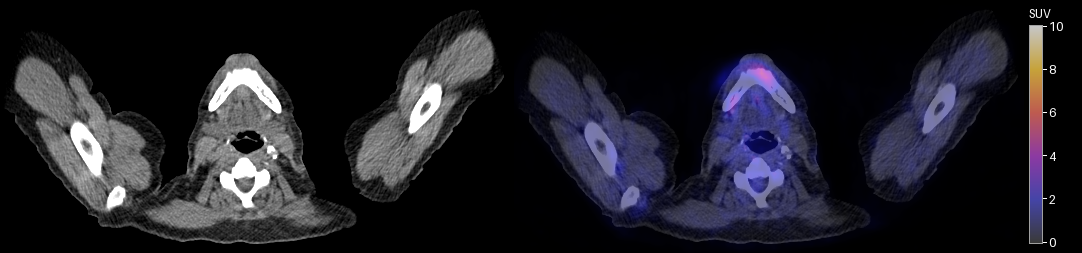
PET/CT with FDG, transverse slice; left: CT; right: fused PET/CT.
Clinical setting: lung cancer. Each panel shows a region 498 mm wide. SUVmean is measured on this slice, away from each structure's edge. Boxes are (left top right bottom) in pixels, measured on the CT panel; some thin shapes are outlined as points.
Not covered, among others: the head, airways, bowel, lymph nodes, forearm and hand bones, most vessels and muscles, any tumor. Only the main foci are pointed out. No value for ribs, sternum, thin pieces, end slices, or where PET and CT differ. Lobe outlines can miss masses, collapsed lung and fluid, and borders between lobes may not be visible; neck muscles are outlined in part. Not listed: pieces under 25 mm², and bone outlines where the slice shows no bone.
Level of the middle cervical spine.
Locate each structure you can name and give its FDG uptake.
Left deep back muscles (part) at (255 193 271 212). Right deep back muscles (part), (215 196 236 214), SUVmean 1.0. Left humerus, (410 83 441 131), SUVmean 0.9. Right humerus, (70 121 101 174), SUVmean 1.0. Right scapula: (108 186 123 207). The cervical vertebrae (parts of two levels) are at (235 158 251 172) and outline 252,167 257,173 267,170 268,180 251,195 253,206 244,206 240,196 230,186 221,183 220,176 223,172 231,175 232,169 240,175 250,173, SUVmean 1.7.
A focus of increased uptake lies at the level of the middle of the neck, over 4 cm in front of the spine, near the midline, at (236 64 259 86); peak SUV 4.7 in this picture.